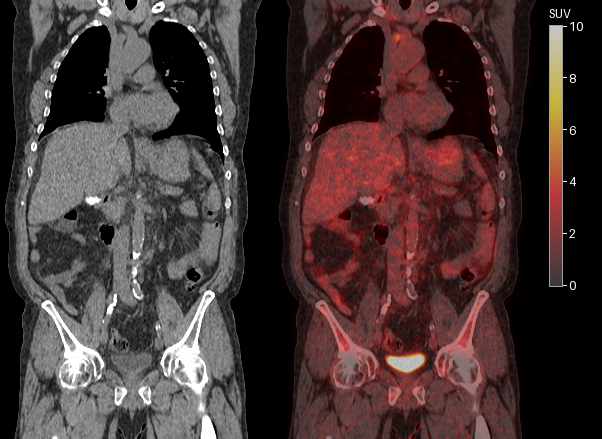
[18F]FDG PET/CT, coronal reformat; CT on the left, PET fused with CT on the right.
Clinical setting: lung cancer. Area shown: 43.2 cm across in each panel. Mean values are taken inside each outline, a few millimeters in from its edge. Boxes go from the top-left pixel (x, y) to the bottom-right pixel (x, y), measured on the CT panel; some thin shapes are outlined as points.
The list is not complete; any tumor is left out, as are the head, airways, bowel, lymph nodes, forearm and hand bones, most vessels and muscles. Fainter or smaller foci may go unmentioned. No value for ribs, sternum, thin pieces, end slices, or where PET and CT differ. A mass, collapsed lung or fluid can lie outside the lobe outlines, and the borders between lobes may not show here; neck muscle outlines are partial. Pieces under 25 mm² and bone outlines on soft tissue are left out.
The plane lies in the middle of the trunk.
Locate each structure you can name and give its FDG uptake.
The bladder is at (111, 351) to (151, 372), peak above the display maximum of SUV 10. The liver is at (27, 122) to (130, 224), mean SUV 2.4. Lower lobe of the left lung outline (191, 105) (214, 105) (215, 127) (223, 157) (212, 147) (207, 138) (197, 134) (171, 134) (164, 138) (156, 138) (155, 140) (153, 138) (155, 133) (172, 128) (180, 111) (188, 109): mean SUV 0.4, well below the liver. The lower lobe of the right lung is at (40, 96) to (103, 138), mean SUV 0.5, well below the liver. Middle lobe of the right lung (52, 84) to (104, 110): mean SUV 0.6, well below the liver. Upper lobe of the left lung (149, 23) to (214, 110): mean SUV 0.4, well below the liver. Upper lobe of the right lung (54, 26) to (108, 87): mean SUV 0.5, well below the liver. Pancreas (102, 197) to (123, 220) and (161, 184) to (181, 194): mean SUV 1.7, below the liver. Spleen, (208, 180) to (220, 209) and outline (192, 148) (201, 156) (212, 177) (207, 177) (200, 172), mean SUV 2.0, below the liver. Stomach with its contents (143, 139) to (188, 181): mean SUV 2.6; in or next to it: SUV up to 4.6 here. Left lobe of the thyroid (129, 2) to (144, 22): mean SUV 1.6, below the liver. Right lobe of the thyroid, (116, 0) to (128, 20), mean SUV 1.2, below the liver. The heart muscle is at (149, 98) to (179, 128), mean SUV 1.1, below the liver. Left atrium, (121, 94) to (158, 123), mean SUV 1.7, below the liver. The right atrium is at (110, 103) to (127, 121), mean SUV 1.6, below the liver. Left ventricle (149, 101) to (168, 123): mean SUV 1.7, below the liver. Aorta (121, 39) to (150, 72) and (132, 201) to (144, 256): mean SUV 2.0, below the liver. Left common iliac artery (133, 280) to (142, 299): mean SUV 1.5, below the liver. The left iliac artery is at (155, 323) to (160, 335). Right iliac artery: (102, 293) to (115, 327). Left common iliac vein (119, 281) to (136, 305): mean SUV 1.9, below the liver. Left iliac vein at (154, 336) to (162, 348). Right common iliac vein at (113, 281) to (122, 292). Right iliac vein at (100, 328) to (106, 342). The IVC is at (114, 225) to (128, 282) and (111, 118) to (128, 140), mean SUV 1.8, below the liver. Portal or splenic vein: (158, 186) to (162, 188). Pulmonary artery, (131, 66) to (153, 83), mean SUV 1.8, below the liver. Left gluteus medius (210, 304) to (229, 361): mean SUV 1.2. Right gluteus medius, (30, 321) to (47, 363), mean SUV 1.2. Left gluteus minimus, (200, 311) to (214, 365), mean SUV 1.2. Right gluteus minimus, (45, 313) to (59, 359), mean SUV 1.2. Left iliopsoas muscle (158, 293) to (200, 344) and (194, 398) to (198, 404): mean SUV 1.1. Right iliopsoas muscle, (59, 287) to (103, 348) and (62, 396) to (73, 410), mean SUV 1.1. The left iliac bone and acetabulum are at outline (205, 291) (211, 291) (214, 295) (202, 313) (196, 338) (198, 352) (197, 354) (184, 354) (175, 363) (173, 361) (170, 364) (169, 374) (165, 376) (160, 363) (163, 353) (165, 349) (182, 339) (199, 309) (199, 304), mean SUV 2.2. Left pubis, (138, 385) to (150, 404), mean SUV 1.7. Right iliac bone and acetabulum, outline (44, 300) (50, 300) (68, 331) (79, 343) (98, 353) (103, 362) (103, 372) (99, 378) (96, 380) (94, 371) (89, 365) (85, 365) (82, 361) (65, 357) (65, 349) (59, 328) (48, 311) (41, 307) (41, 302), mean SUV 2.1. The right pubis is at (115, 386) to (126, 404), mean SUV 2.3. Left clavicle: (152, 2) to (163, 12). The right clavicle is at (98, 0) to (109, 16), mean SUV 1.6. The left femur is at outline (188, 353) (200, 356) (204, 362) (207, 380) (201, 390) (201, 402) (204, 414) (210, 420) (215, 438) (201, 438) (203, 415) (199, 408) (200, 396) (188, 385) (177, 382) (172, 372) (177, 356) (187, 355), mean SUV 1.0. Right femur, (59, 358) to (90, 389) and (52, 435) to (56, 438), mean SUV 1.0. Right ribs at (87, 21) to (100, 27) and (72, 36) to (76, 42) and (62, 51) to (67, 55) and (54, 62) to (59, 68) and (50, 75) to (54, 82) and (45, 90) to (50, 98) and (43, 107) to (48, 115) and (37, 124) to (42, 132) and (31, 141) to (35, 149) and (27, 167) to (31, 175). Left ribs at (163, 19) to (176, 22) and (188, 26) to (193, 31) and (199, 41) to (205, 48) and (207, 56) to (212, 63) and (210, 71) to (215, 78) and (213, 86) to (218, 95) and (215, 105) to (220, 115) and (217, 126) to (221, 134) and (222, 144) to (228, 155) and (226, 171) to (229, 179) and (224, 197) to (229, 207).
A focus of increased uptake lies in the chest, right of the midline, next to the aorta, at (120, 32) to (128, 42); SUV up to 4.9 here.